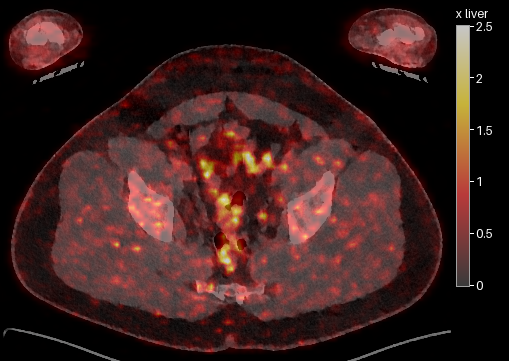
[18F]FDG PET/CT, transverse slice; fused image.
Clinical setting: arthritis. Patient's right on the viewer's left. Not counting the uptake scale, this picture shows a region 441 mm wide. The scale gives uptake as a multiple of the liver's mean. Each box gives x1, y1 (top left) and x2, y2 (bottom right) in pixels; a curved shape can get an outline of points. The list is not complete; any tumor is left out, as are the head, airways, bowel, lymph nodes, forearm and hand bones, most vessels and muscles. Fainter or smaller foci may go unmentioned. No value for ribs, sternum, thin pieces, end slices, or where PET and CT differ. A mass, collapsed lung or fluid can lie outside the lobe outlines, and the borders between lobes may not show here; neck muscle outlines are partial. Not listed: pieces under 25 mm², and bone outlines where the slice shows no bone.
The slice passes through the pelvis.
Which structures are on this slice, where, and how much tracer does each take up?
Left external iliac artery: x1=282 y1=149 x2=295 y2=160. Right external iliac artery: x1=170 y1=155 x2=180 y2=165. Left external iliac vein: x1=272 y1=161 x2=285 y2=182. Right external iliac vein at x1=175 y1=161 x2=191 y2=179. The left gluteus maximus is at x1=255 y1=238 x2=400 y2=316, mean uptake 0.3 times the liver's. Right gluteus maximus x1=56 y1=238 x2=205 y2=317: mean uptake 0.3 times the liver's. Left gluteus medius x1=313 y1=165 x2=397 y2=264: mean uptake 0.3 times the liver's. Right gluteus medius x1=61 y1=166 x2=121 y2=257: mean uptake 0.3 times the liver's. Left gluteus minimus x1=323 y1=172 x2=352 y2=239: mean uptake 0.3 times the liver's. Right gluteus minimus, x1=102 y1=172 x2=144 y2=237, mean uptake 0.2 times the liver's. Left iliopsoas x1=281 y1=140 x2=343 y2=196: mean uptake 0.4 times the liver's. Right iliopsoas x1=118 y1=141 x2=178 y2=196: mean uptake 0.3 times the liver's. Left ilium, x1=288 y1=171 x2=333 y2=244, mean uptake 0.6 times the liver's. Right ilium x1=128 y1=171 x2=173 y2=242: mean uptake 0.7 times the liver's. The sacrum is at x1=196 y1=280 x2=264 y2=304, mean uptake 0.5 times the liver's.
There is increased uptake outside the named organs at x1=223 y1=258 x2=229 y2=262 (peak over 2.5 x liver, where the scale ends). Uptake is also increased at x1=221 y1=197 x2=227 y2=201 (peak uptake 2.4 times the liver's mean).